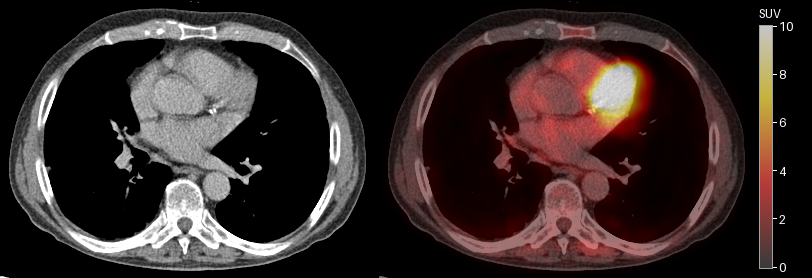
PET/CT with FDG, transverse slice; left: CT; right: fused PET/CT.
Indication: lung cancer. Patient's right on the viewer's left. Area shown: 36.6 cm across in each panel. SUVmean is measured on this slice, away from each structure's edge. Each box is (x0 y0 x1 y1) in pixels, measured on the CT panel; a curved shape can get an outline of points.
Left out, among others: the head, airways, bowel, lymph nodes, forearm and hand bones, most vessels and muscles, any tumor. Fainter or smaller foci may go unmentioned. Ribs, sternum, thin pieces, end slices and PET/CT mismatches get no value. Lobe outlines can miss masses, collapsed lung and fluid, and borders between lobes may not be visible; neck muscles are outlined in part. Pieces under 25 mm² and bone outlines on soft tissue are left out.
The slice passes through the chest.
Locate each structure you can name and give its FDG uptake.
The left lower lobe is at (213 147 328 242), SUVmean 0.5. Right lower lobe, (50 161 171 239), SUVmean 0.6. Right middle lobe, (44 39 163 168), SUVmean 0.4. The left upper lobe is at (216 41 328 159), SUVmean 0.5. The myocardium is at (210 67 260 114), above SUV 10, the top of the scale. Left atrium (155 120 217 159): SUVmean 2.4. Right atrium (128 69 155 115): SUVmean 2.2. Right ventricle, (165 49 234 92), SUVmean 3.0. The aorta is at (153 78 192 112) and (202 172 231 200), SUVmean 1.7. The left deep back muscles are at (188 241 232 260). Right deep back muscles (142 241 180 259): SUVmean 1.3. Sternum at (178 24 216 38). Vertebrae (parts of two levels), (153 180 218 248) and (179 238 189 252), SUVmean 1.6. The right ribs are at (38 83 55 128) and (36 161 52 205) and outline 162,212 166,218 164,225 143,245 117,251 95,251 71,234 102,243 118,243 147,230. Left ribs: outline 287,39 302,56 308,59 308,62 314,67 318,75 313,75 300,60 288,52 281,51 287,46 and (330 124 338 163) and (309 183 332 228) and outline 205,211 219,226 241,240 286,246 271,254 258,254 227,245 203,223.
There is a focus of increased uptake at the edge of the left deep back muscles (peak SUV 2.8 in this picture), at (203 244 219 251). At the edge of a vertebra, degenerative change or muscle can take up FDG; infection, inflammation or a tumor can look the same.